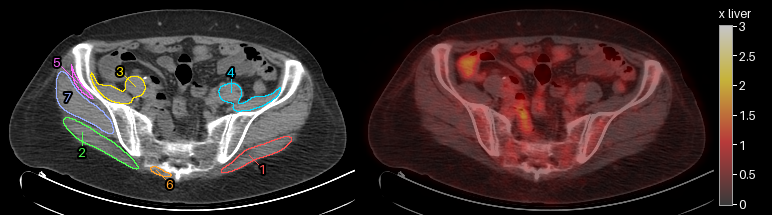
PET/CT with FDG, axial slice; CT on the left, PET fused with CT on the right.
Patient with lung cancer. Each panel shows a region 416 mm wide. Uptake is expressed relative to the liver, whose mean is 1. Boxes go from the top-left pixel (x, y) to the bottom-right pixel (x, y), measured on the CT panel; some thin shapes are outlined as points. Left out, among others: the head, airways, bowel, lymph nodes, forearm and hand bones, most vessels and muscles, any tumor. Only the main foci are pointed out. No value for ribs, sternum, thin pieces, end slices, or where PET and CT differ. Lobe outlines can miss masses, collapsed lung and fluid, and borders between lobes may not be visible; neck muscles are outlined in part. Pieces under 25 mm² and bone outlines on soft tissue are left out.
Pelvis.
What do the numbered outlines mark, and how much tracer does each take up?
1: left gluteus maximus, mean uptake 0.2 times the liver's
2: right gluteus maximus, mean uptake 0.3 times the liver's
3: right iliopsoas, mean uptake 0.4 times the liver's
4: left iliopsoas, mean uptake 0.3 times the liver's
5: right gluteus minimus
6: right deep back muscles
7: right gluteus medius, mean uptake 0.3 times the liver's
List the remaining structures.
Left iliac artery: (219, 83) to (223, 88)
Right iliac artery: (144, 75) to (151, 83)
Left iliac vein: (213, 93) to (223, 104)
Right iliac vein: (142, 89) to (150, 98)
Left gluteus medius: outline (305, 84) (311, 89) (311, 97) (308, 110) (300, 123) (254, 142) (244, 142) (248, 131) (258, 119) (287, 106); mean uptake 0.3 times the liver's
Left ilium: outline (289, 60) (298, 62) (303, 70) (296, 88) (285, 100) (257, 115) (249, 124) (236, 151) (225, 162) (221, 162) (220, 152) (228, 129) (229, 116) (257, 111) (276, 98) (284, 86) (286, 62); mean uptake 0.6 times the liver's
Right ilium: outline (79, 44) (91, 45) (88, 56) (88, 77) (91, 84) (105, 99) (130, 109) (136, 142) (135, 155) (131, 155) (121, 144) (106, 106) (81, 83) (72, 55) (73, 49); mean uptake 0.7 times the liver's
Sacrum: (131, 111) to (228, 179); mean uptake 0.6 times the liver's